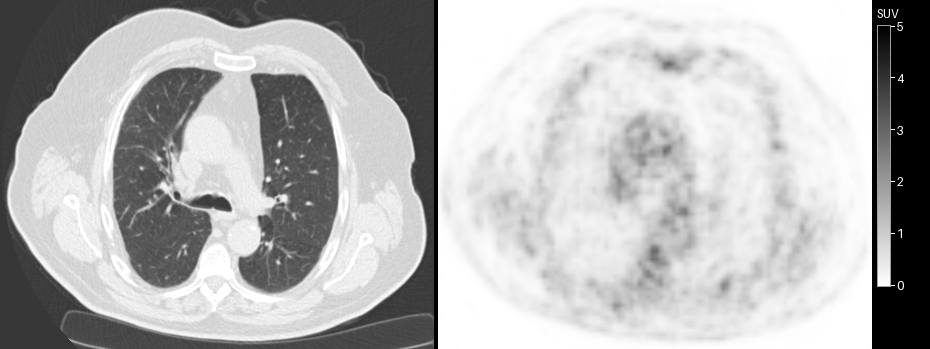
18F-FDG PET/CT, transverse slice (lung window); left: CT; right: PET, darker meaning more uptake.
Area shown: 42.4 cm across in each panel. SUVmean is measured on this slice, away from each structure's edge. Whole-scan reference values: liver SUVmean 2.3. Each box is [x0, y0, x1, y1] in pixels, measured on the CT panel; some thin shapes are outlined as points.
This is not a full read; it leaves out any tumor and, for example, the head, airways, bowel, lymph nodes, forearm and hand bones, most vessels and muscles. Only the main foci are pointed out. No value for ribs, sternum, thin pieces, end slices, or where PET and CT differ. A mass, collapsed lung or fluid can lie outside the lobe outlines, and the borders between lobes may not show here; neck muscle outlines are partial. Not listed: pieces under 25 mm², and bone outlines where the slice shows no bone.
The slice passes through the chest.
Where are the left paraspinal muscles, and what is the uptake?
At [220, 297, 256, 314]; mean SUV 0.7.
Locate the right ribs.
Outline 143,76 123,110 104,180 107,141 115,115 124,95 and [101, 206, 113, 237] and [112, 257, 136, 285] and [167, 274, 201, 296].
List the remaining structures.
Upper lobe of the right lung: [114, 67, 220, 253]; mean SUV 0.5, well below the liver
Left ribs: [332, 110, 345, 168] and [338, 192, 347, 222] and [315, 240, 337, 276] and outline 232,275 237,283 245,289 258,295 280,299 267,301 246,297 230,284 229,280
Right scapula: outline 68,195 77,198 79,219 83,231 100,255 94,251 84,238 79,227 76,211 64,202 64,198
Pulmonary artery: [226, 150, 263, 208]; mean SUV 1.1, below the liver
Sternum: [214, 52, 255, 70]
Lower lobe of the right lung: [129, 210, 211, 286]; mean SUV 0.5, well below the liver
Aorta: [186, 115, 231, 162] and [228, 220, 260, 254]; mean SUV 1.5, below the liver
Left scapula: [325, 233, 372, 287]
Vertebrae (parts of two levels): [200, 246, 230, 277] and [201, 284, 211, 291] and [218, 284, 228, 293] and [201, 290, 228, 306]; mean SUV 2.0
Lower lobe of the left lung: [238, 221, 322, 293]; mean SUV 0.6, well below the liver
Right paraspinal muscles: [172, 295, 208, 313]; mean SUV 1.1
Upper lobe of the left lung: [251, 73, 337, 246]; mean SUV 0.4, well below the liver